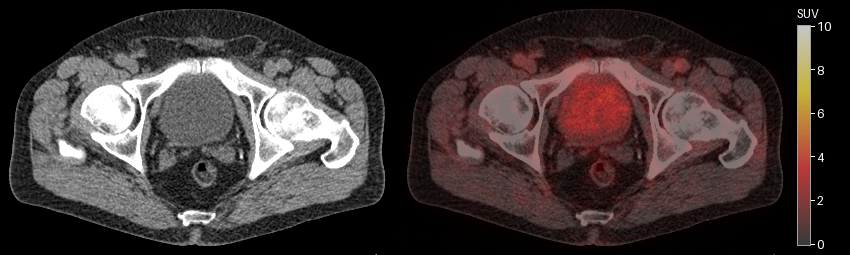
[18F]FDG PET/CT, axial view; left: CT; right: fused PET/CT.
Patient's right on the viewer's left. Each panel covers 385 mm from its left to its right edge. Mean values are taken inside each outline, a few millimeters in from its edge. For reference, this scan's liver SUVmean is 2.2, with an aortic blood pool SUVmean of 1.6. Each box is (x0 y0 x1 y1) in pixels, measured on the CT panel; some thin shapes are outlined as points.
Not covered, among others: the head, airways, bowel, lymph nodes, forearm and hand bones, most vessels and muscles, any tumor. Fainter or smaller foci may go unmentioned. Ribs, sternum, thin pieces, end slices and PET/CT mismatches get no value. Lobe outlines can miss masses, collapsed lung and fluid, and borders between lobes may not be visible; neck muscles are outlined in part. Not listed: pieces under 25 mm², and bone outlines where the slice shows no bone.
Pelvis.
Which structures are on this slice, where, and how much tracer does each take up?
The urinary bladder is at (160 75 232 145), peak SUV 4.1 in this picture. Left femoral artery: (278 58 291 71). The right femoral artery is at (115 53 126 65). The left femoral vein is at (263 61 277 75). Right femoral vein at (126 58 139 72). The left gluteus maximus is at (226 166 362 223), SUVmean 0.6. Right gluteus maximus (37 160 171 228): SUVmean 0.7. Right gluteus medius (29 109 65 159): SUVmean 1.0. Right gluteus minimus at (58 124 65 137). Left iliopsoas (289 67 323 103): SUVmean 0.8. Right iliopsoas (78 58 119 79): SUVmean 0.8. Left hip bone outline 207,58 231,61 234,68 250,80 274,89 260,107 260,123 290,140 293,148 253,179 249,177 255,159 250,104 242,95 203,71 203,61: SUVmean 1.1. Right hip bone, outline 190,58 197,60 199,69 193,74 180,75 146,106 139,143 142,171 107,151 95,139 97,133 119,130 129,119 132,103 137,109 137,101 124,88 124,81 151,78, SUVmean 0.9. Coccyx or lowest sacrum at (181 210 213 225). Left femur, (264 90 358 167), SUVmean 0.5. Right femur (80 84 134 134) and (59 141 83 158): SUVmean 0.6.